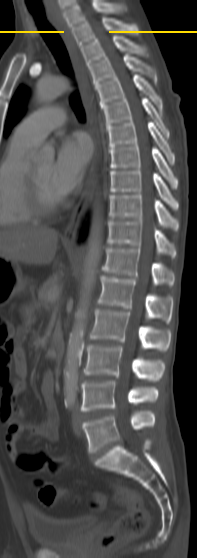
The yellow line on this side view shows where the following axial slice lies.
Level: T2.
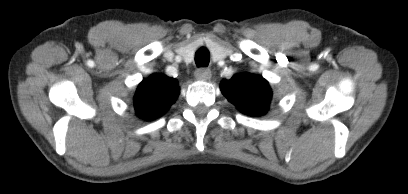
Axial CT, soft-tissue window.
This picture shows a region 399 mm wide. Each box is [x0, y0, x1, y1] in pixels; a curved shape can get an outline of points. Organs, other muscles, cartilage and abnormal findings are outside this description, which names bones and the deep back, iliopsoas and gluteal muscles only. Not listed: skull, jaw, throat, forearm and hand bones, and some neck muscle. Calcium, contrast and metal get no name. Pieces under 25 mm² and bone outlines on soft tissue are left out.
Anatomy:
- T2 vertebra: [186, 81, 215, 105] and outline 216,111 218,112 216,117 208,121 202,135 202,150 199,150 196,126 183,116 183,112 193,114 199,121 205,120 208,114
- Part of T3: [219, 117, 235, 128] and [168, 118, 182, 130]
- Left 1st rib: [263, 71, 279, 82]
- Left 2nd rib: [280, 95, 293, 111]
- Left 3rd rib: [235, 115, 278, 128]
- Right 1st rib: [125, 74, 141, 87]
- Right 2nd rib: [112, 97, 125, 114]
- Right 3rd rib: [139, 120, 165, 133]
- Left clavicle: [239, 40, 268, 61]
- Right clavicle: [134, 42, 162, 64]
- Left humerus: [336, 77, 353, 92]
- Left scapula: [306, 84, 353, 157] and [285, 148, 291, 162]
- Right scapula: [49, 80, 94, 154]
- Left deep back muscles: [206, 126, 238, 150]
- Right deep back muscles: [165, 125, 195, 148]